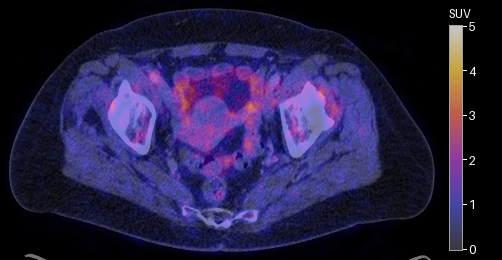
[18F]FDG PET/CT, transverse slice; PET fused with CT.
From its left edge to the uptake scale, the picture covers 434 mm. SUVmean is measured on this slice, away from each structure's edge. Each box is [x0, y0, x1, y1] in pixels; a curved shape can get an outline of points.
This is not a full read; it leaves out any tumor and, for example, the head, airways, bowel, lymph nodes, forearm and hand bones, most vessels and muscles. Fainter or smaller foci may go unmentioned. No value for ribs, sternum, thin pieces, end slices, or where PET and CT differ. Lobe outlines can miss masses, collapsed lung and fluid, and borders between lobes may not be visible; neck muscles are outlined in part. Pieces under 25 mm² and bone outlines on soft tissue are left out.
Pelvic level.
[{"structure": "left external iliac or femoral artery", "location": "[268, 73, 280, 87]"}, {"structure": "right external iliac or femoral artery", "location": "[148, 71, 160, 81]"}, {"structure": "left external iliac or femoral vein", "location": "[262, 85, 273, 118]"}, {"structure": "right external iliac or femoral vein", "location": "[157, 81, 172, 106]"}, {"structure": "left gluteus maximus", "location": "outline 373,136 378,170 372,178 319,198 283,220 264,221 262,218 268,208 297,182 340,161", "uptake": "mean SUV 0.7"}, {"structure": "right gluteus maximus", "location": "outline 68,136 123,165 163,193 180,213 180,218 168,220 144,204 71,175 65,164", "uptake": "mean SUV 0.7"}, {"structure": "left gluteus medius", "location": "outline 350,82 360,84 369,102 372,137 357,149 311,166 311,159 337,138 344,126 347,115 344,90", "uptake": "mean SUV 0.9"}, {"structure": "right gluteus medius", "location": "[68, 81, 99, 146]", "uptake": "mean SUV 0.8"}, {"structure": "left gluteus minimus", "location": "outline 336,82 343,87 344,101 340,124 335,134 319,146 324,130 330,126 331,110 338,97"}, {"structure": "right gluteus minimus", "location": "outline 97,85 101,87 107,118 121,141 119,143 105,134 94,110 93,99", "uptake": "mean SUV 0.9"}, {"structure": "left iliopsoas muscle", "location": "[277, 59, 320, 97]", "uptake": "mean SUV 1.0"}, {"structure": "right iliopsoas muscle", "location": "[116, 59, 156, 101]", "uptake": "mean SUV 1.1"}, {"structure": "left iliac bone and acetabulum", "location": "[279, 82, 330, 157]", "uptake": "mean SUV 1.1"}, {"structure": "right iliac bone and acetabulum", "location": "[108, 81, 155, 154]", "uptake": "mean SUV 1.2"}, {"structure": "sacrum", "location": "[182, 205, 256, 226]", "uptake": "mean SUV 0.7"}]